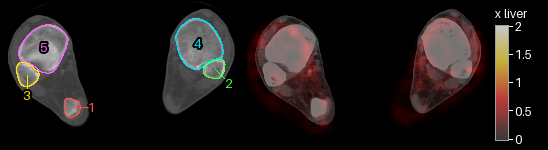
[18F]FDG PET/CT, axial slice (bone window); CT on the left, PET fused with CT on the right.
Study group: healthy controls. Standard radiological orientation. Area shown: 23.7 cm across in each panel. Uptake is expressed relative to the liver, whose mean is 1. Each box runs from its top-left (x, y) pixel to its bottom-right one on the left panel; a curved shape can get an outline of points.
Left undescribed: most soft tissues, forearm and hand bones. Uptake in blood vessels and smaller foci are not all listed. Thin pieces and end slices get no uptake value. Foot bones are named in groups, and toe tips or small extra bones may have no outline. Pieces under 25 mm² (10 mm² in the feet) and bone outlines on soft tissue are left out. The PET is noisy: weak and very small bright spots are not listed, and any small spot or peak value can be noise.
Ankle or foot level.
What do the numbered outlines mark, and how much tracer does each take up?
1: right tarsal bones
2: left fibula, mean uptake 0.1 times the liver's
3: right fibula, mean uptake 0.1 times the liver's
4: left tibia, mean uptake 0.1 times the liver's
5: right tibia, mean uptake 0.2 times the liver's